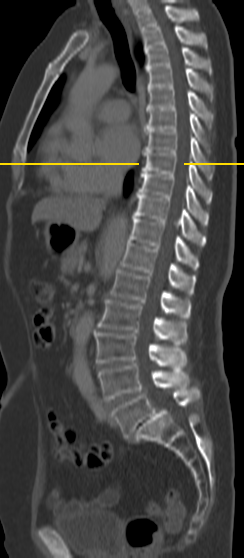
The yellow line on this side view shows where the following axial slice lies.
The slice is at T8.
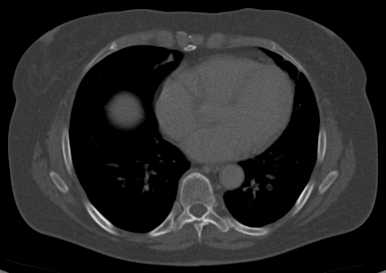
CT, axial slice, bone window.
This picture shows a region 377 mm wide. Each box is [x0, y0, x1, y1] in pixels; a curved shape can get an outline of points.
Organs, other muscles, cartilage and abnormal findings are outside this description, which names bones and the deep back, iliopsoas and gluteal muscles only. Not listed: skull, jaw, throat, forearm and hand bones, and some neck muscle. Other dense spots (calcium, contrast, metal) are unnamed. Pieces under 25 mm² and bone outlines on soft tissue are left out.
Anatomy:
Part of T7: [193, 221, 208, 236]
T8 vertebra: [173, 172, 228, 231]
Left 5th rib: [270, 43, 308, 76]
Left 6th rib: [318, 129, 325, 162]
Left 7th rib: [292, 183, 312, 216]
Left 8th rib: outline 225,216 249,228 268,230 263,234 242,233 230,227
Right 5th rib: [85, 41, 117, 71]
Right 6th rib: [62, 129, 72, 174]
Right 7th rib: outline 85,203 89,203 105,220 109,221 118,234 110,233 101,227 93,219
Right 8th rib: outline 177,203 180,210 176,214 170,230 155,236 149,236 148,234 174,210
Sternum: [184, 44, 195, 50]
Left scapula: [319, 171, 337, 192]
Right scapula: [50, 172, 67, 192]
Left deep back muscles: [204, 226, 235, 242]
Right deep back muscles: [164, 226, 194, 244]